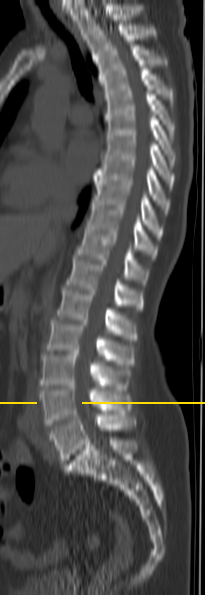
The yellow line on this side view shows where the following axial slice lies.
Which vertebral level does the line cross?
Level: L4.
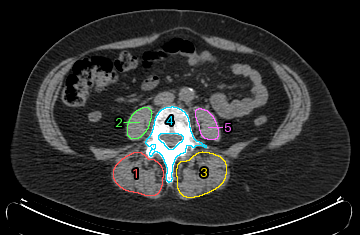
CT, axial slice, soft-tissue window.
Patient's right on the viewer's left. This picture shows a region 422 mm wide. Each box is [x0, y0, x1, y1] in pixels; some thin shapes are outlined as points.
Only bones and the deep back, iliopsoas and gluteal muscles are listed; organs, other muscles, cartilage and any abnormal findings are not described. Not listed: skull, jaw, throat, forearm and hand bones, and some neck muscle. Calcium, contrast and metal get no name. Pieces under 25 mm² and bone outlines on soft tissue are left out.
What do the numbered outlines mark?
1: right deep back muscles
2: right psoas
3: left deep back muscles
4: L4 vertebra
5: left psoas